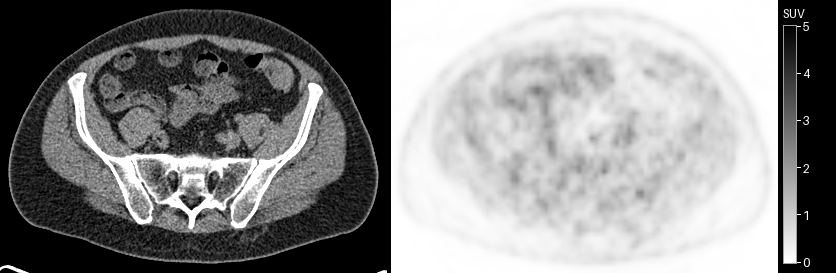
18F-FDG PET/CT, axial slice; left: CT; right: PET, darker meaning more uptake.
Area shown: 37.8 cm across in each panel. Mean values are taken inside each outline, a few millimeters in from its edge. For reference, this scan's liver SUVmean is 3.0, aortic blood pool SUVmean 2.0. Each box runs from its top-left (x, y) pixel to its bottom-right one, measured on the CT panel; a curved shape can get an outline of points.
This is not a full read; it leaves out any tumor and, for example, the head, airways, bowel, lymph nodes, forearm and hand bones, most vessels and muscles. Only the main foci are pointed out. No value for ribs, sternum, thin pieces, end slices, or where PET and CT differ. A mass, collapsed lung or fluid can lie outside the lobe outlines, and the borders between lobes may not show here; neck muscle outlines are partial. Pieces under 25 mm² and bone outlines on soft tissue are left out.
The slice passes through the pelvis.
Left iliac artery: (235, 113) to (243, 121). Right iliac artery: (152, 115) to (160, 120). Left iliac vein at (223, 133) to (240, 147). The right iliac vein is at (152, 124) to (160, 135). The left deep back muscles are at (198, 210) to (226, 232), SUVmean 0.8. Right deep back muscles, (157, 207) to (185, 231), SUVmean 0.7. The left gluteus maximus is at (258, 196) to (313, 223), SUVmean 0.6. The right gluteus maximus is at (81, 193) to (125, 218), SUVmean 0.6. The left gluteus medius is at (264, 108) to (343, 201), SUVmean 0.8. The right gluteus medius is at (41, 104) to (119, 198), SUVmean 0.7. Left gluteus minimus at outline (320, 105) (322, 105) (322, 115) (316, 141) (303, 157) (298, 158) (298, 153) (306, 143) (310, 125). Right gluteus minimus at outline (66, 93) (71, 98) (75, 129) (82, 139) (83, 146) (70, 137) (64, 107). Left iliopsoas (238, 90) to (308, 157): SUVmean 0.8. The right iliopsoas is at (86, 98) to (152, 154), SUVmean 0.9. Left ilium, outline (310, 82) (319, 85) (322, 94) (317, 99) (302, 147) (272, 175) (256, 211) (245, 226) (233, 226) (230, 207) (260, 159) (276, 158) (294, 143) (309, 109), SUVmean 1.1. Right ilium, outline (76, 73) (85, 73) (82, 94) (89, 134) (110, 155) (116, 158) (131, 156) (129, 160) (134, 174) (151, 202) (148, 223) (138, 223) (133, 218) (113, 171) (80, 135) (76, 126) (75, 101) (69, 86) (69, 79), SUVmean 1.1. The sacrum is at (132, 155) to (256, 227), SUVmean 1.1.